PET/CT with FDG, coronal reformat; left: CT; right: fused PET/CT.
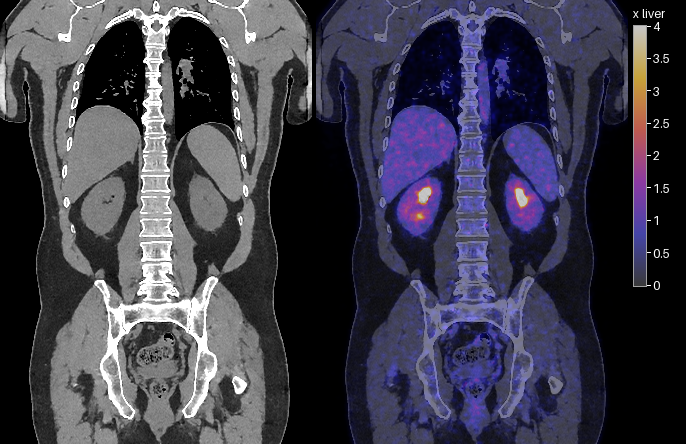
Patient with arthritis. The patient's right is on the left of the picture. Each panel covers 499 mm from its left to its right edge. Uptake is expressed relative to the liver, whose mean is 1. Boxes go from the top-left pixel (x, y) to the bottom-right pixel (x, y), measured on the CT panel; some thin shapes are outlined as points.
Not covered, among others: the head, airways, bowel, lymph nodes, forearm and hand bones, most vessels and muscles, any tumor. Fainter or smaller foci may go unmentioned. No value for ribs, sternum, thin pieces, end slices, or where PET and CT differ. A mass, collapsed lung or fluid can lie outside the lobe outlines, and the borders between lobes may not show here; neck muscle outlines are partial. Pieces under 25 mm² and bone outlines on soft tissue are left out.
The plane lies in the back part of the trunk.
Right adrenal gland at (129, 156) to (132, 163). Left kidney (189, 175) to (226, 229): mean uptake 2.0 times the liver's. Right kidney (80, 176) to (123, 234): mean uptake 1.8 times the liver's. Liver (65, 105) to (139, 202): here 1.0 times the whole liver's mean. Left lower lobe, (172, 56) to (234, 138), mean uptake 0.3 times the liver's. The right lower lobe is at (76, 53) to (144, 132), mean uptake 0.3 times the liver's. Left upper lobe, (168, 15) to (230, 97), mean uptake 0.2 times the liver's. Right upper lobe, (85, 19) to (144, 72), mean uptake 0.2 times the liver's. Spleen, (187, 124) to (242, 200), mean uptake 0.8 times the liver's. The aorta is at (161, 56) to (174, 123), mean uptake 0.7 times the liver's. The left deep back muscles are at (159, 0) to (176, 12), mean uptake 0.3 times the liver's. Right deep back muscles, (133, 0) to (151, 13), mean uptake 0.4 times the liver's. Left gluteus maximus, (223, 335) to (262, 443), mean uptake 0.2 times the liver's. Right gluteus maximus, (52, 325) to (89, 443), mean uptake 0.2 times the liver's. The left gluteus medius is at (209, 284) to (249, 374), mean uptake 0.3 times the liver's. Right gluteus medius, (68, 286) to (102, 368), mean uptake 0.3 times the liver's. Left gluteus minimus at (214, 348) to (227, 360). Left psoas (171, 206) to (194, 288): mean uptake 0.2 times the liver's. The left iliopsoas is at (197, 290) to (199, 294). Right psoas (119, 209) to (140, 298): mean uptake 0.2 times the liver's. The right iliacus is at (108, 288) to (116, 299). The left ilium, acetabulum and ischium are at (182, 275) to (218, 417), mean uptake 0.4 times the liver's. Right ilium, acetabulum and ischium outline (95, 279) (104, 281) (108, 293) (108, 302) (111, 307) (117, 308) (118, 306) (120, 308) (120, 325) (125, 330) (125, 333) (122, 333) (118, 338) (116, 355) (118, 370) (120, 371) (121, 393) (134, 409) (131, 418) (119, 413) (117, 406) (108, 397) (107, 384) (99, 372) (99, 361) (107, 349) (108, 321) (103, 296) (93, 283): mean uptake 0.4 times the liver's. Sacrum, (121, 299) to (190, 330), mean uptake 0.5 times the liver's. Left femur: (233, 375) to (246, 393). Left scapula at outline (210, 0) (217, 0) (218, 1) (219, 1) (219, 2) (220, 3) (221, 3) (222, 4) (225, 4) (226, 5) (237, 5) (238, 4) (240, 4) (241, 3) (242, 3) (243, 2) (243, 0) (248, 0) (247, 1) (247, 2) (243, 6) (243, 7) (242, 8) (242, 10) (243, 11) (243, 13) (244, 14) (244, 15) (245, 16) (245, 18) (246, 19) (246, 27) (247, 28) (247, 29) (250, 31) (251, 31) (252, 30) (254, 30) (254, 40) (250, 40) (249, 41) (249, 42) (247, 42) (247, 41) (246, 40) (246, 38) (245, 37) (245, 19) (244, 18) (244, 16) (243, 15) (243, 14) (242, 13) (241, 13) (241, 11) (240, 10) (239, 10) (235, 7) (229, 7) (229, 6) (228, 5) (224, 5) (221, 3) (217, 3) (216, 2) (211, 2) (211, 1). Right scapula: outline (71, 0) (77, 5) (89, 5) (98, 0) (102, 0) (92, 5) (79, 8) (72, 15) (70, 21) (69, 39) (58, 39) (58, 31) (66, 31) (69, 28) (70, 16) (76, 10) (76, 5). Vertebrae (parts of 17 levels) (152, 0) to (158, 10) and (133, 6) to (178, 22) and (145, 21) to (165, 44) and (145, 45) to (164, 59) and (144, 60) to (160, 73) and (147, 74) to (160, 85) and (144, 89) to (160, 100) and (141, 103) to (162, 117) and (142, 119) to (165, 133) and (143, 135) to (165, 150) and (142, 154) to (168, 169) and (141, 174) to (169, 190) and (140, 195) to (170, 213) and (138, 218) to (172, 235) and (140, 240) to (171, 259) and (140, 263) to (171, 282) and (138, 281) to (178, 299): mean uptake 0.6 times the liver's. Right ribs: outline (130, 9) (132, 11) (132, 15) (129, 15) (125, 19) (119, 20) (118, 22) (105, 28) (110, 20) (116, 16) (126, 13) and (142, 25) to (146, 34) and (85, 45) to (93, 54) and (77, 64) to (82, 74) and (73, 81) to (78, 90) and (71, 98) to (76, 109) and (68, 116) to (73, 127) and (66, 138) to (71, 150) and (62, 166) to (65, 178) and (63, 198) to (68, 207) and (70, 225) to (74, 233). Left ribs: outline (181, 8) (192, 11) (193, 13) (198, 13) (208, 20) (209, 23) (205, 22) (203, 19) (192, 17) (191, 15) (178, 15) (177, 13) and (165, 28) to (168, 34) and (219, 38) to (227, 47) and (228, 56) to (234, 65) and (232, 73) to (236, 83) and (232, 90) to (237, 100) and (235, 108) to (239, 120) and (237, 128) to (241, 140) and (241, 155) to (246, 168) and (244, 186) to (248, 197) and (238, 216) to (242, 225).
On PET there is increased uptake at (197, 185) to (213, 208), in or next to the left kidney (peak above 4 times the liver's mean, the top of the scale). On PET there is increased uptake at (98, 211) to (108, 220) and (99, 185) to (115, 204), in or next to the right kidney (brightest of these: peak above 4 times the liver's mean, the top of the scale).